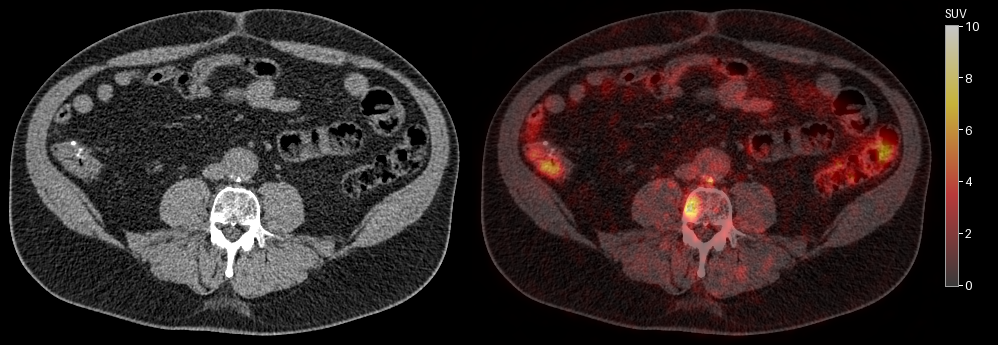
FDG PET/CT, axial view; CT on the left, PET fused with CT on the right.
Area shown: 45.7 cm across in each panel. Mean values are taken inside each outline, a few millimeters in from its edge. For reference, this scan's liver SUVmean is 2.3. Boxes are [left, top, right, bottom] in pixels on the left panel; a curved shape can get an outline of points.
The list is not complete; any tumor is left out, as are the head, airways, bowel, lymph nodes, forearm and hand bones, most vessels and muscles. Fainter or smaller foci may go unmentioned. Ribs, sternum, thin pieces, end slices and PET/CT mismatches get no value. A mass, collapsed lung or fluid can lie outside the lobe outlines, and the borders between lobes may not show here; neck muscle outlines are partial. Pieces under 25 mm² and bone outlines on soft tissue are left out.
Abdomen.
| Structure | Location | Uptake |
|---|---|---|
| aorta | [224, 147, 257, 180] | mean SUV 2.1, similar to the liver |
| IVC | [204, 164, 226, 178] | mean SUV 1.9, below the liver |
| left paraspinal muscles | [236, 242, 312, 295] | mean SUV 1.1 |
| right paraspinal muscles | [151, 239, 224, 291] | mean SUV 1.1 |
| left psoas muscle | [262, 182, 301, 231] | mean SUV 1.2 |
| right psoas muscle | [162, 179, 207, 224] | mean SUV 1.2 |
| vertebra | [212, 187, 272, 277] | mean SUV 1.8 outside the focus |
There is a focus of increased uptake in the spine (SUV up to 9.1 here), at [211, 195, 228, 221].
There is increased uptake outside the named organs at [402, 140, 421, 164], [68, 159, 88, 175], [376, 173, 382, 180] and [59, 152, 65, 157] (brightest of these: SUV up to 6.7 here).